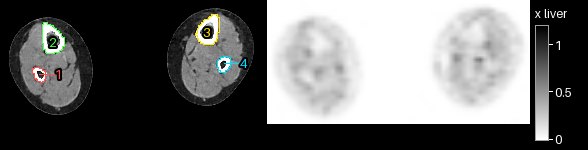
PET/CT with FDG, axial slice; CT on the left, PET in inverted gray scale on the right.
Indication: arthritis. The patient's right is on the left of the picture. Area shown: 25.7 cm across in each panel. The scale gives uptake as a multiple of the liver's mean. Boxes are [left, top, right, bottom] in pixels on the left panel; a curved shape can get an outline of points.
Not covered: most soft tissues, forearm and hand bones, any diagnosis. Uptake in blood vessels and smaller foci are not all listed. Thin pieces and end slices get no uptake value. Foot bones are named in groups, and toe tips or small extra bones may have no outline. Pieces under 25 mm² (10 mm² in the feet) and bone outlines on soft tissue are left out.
Lower legs.
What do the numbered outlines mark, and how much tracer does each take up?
1: right fibula
2: right tibia, mean uptake 0.1 times the liver's
3: left tibia, mean uptake 0.1 times the liver's
4: left fibula